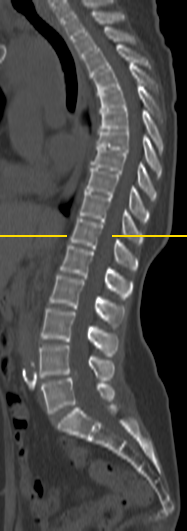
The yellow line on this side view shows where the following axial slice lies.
The slice is at T12.
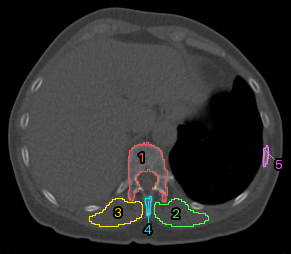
Transverse CT slice, bone window.
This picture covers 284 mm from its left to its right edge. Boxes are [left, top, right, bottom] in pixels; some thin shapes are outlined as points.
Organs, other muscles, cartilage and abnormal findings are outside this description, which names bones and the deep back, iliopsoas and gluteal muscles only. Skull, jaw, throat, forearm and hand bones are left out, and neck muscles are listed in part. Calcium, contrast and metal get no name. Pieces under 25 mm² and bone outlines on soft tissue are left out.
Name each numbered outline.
1: T12 vertebra
2: left deep back muscles
3: right deep back muscles
4: T11 vertebra
5: left 9th rib
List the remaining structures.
Left 7th rib: [248, 78, 258, 92]
Left 8th rib: [260, 112, 267, 126]
Left 10th rib: [232, 192, 248, 204]
Left 11th rib: [191, 202, 202, 209]
Right 7th rib: [32, 78, 42, 91]
Right 8th rib: [20, 113, 28, 127]
Right 9th rib: [22, 145, 27, 164]
Right 10th rib: [42, 189, 56, 204]
Right 11th rib: [85, 205, 99, 211]
Right 12th rib: [117, 181, 127, 192]